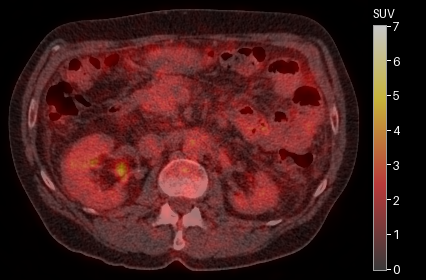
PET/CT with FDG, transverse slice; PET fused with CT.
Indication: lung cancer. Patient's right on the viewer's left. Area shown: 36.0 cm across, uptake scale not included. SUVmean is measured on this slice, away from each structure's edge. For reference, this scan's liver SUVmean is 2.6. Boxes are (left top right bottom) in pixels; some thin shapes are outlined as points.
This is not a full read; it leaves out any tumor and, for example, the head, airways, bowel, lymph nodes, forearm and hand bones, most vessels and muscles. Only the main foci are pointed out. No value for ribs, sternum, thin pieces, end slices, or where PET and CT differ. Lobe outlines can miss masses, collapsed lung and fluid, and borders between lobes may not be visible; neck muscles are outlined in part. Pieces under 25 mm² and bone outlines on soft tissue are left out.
Abdominal level.
[{"structure": "left kidney", "location": "(228 171 278 214)", "uptake": "SUVmean 2.1, below the liver"}, {"structure": "right kidney", "location": "(62 133 125 207)", "uptake": "SUVmean 2.3, similar to the liver"}, {"structure": "pancreas", "location": "(140 76 184 115)", "uptake": "SUVmean 2.1, below the liver"}, {"structure": "stomach", "location": "(146 48 201 72)", "uptake": "SUVmean 1.5, below the liver"}, {"structure": "aorta", "location": "(183 134 204 157)", "uptake": "SUVmean 2.4, similar to the liver"}, {"structure": "inferior vena cava", "location": "(139 133 164 157)", "uptake": "SUVmean 1.8, below the liver"}, {"structure": "left deep back muscles", "location": "(188 222 261 257)", "uptake": "SUVmean 1.0"}, {"structure": "right deep back muscles", "location": "(97 218 170 252)", "uptake": "SUVmean 0.8"}, {"structure": "left psoas", "location": "(209 174 222 209)"}, {"structure": "right psoas", "location": "(140 173 155 203)", "uptake": "SUVmean 0.9"}, {"structure": "vertebrae (parts of two levels)", "location": "(159 159 207 198) and (152 204 170 226) and (191 207 205 227) and (165 211 178 223) and (183 213 195 226) and (174 231 184 249)", "uptake": "SUVmean 2.3"}, {"structure": "right ribs", "location": "(29 105 36 126) and (42 170 53 189) and (83 208 94 212)"}, {"structure": "left ribs", "location": "(329 107 338 132) and (316 179 325 195) and (268 219 281 224)"}]
Increased uptake in or close to the right kidney lies at (119 165 123 172); peak SUV 4.5 in this picture.